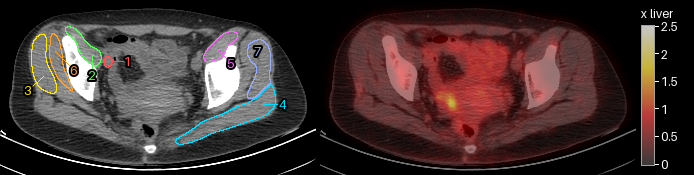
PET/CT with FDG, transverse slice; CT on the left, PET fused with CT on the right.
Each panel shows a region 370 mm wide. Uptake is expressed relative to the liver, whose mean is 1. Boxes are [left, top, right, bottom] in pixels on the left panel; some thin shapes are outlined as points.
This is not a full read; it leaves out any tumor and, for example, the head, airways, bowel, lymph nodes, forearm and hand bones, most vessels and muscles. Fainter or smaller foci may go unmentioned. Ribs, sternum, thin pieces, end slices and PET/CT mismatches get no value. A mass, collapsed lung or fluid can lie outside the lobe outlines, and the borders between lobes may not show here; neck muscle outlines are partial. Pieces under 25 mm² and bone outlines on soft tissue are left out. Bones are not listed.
Pelvis.
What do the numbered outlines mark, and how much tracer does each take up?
1: right external iliac vein
2: right iliopsoas, mean uptake 0.4 times the liver's
3: right gluteus medius, mean uptake 0.3 times the liver's
4: left gluteus maximus, mean uptake 0.2 times the liver's
5: left iliopsoas, mean uptake 0.3 times the liver's
6: right gluteus minimus, mean uptake 0.3 times the liver's
7: left gluteus medius, mean uptake 0.2 times the liver's
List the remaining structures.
Left external iliac or femoral artery: [197, 51, 201, 57]
Right external iliac artery: [103, 50, 107, 55]
Left external iliac or femoral vein: [191, 57, 200, 70]
Right gluteus maximus: outline 38,90 56,103 70,106 100,121 123,136 127,143 119,144 45,116 35,105; mean uptake 0.3 times the liver's
Left gluteus minimus: [238, 42, 251, 93]